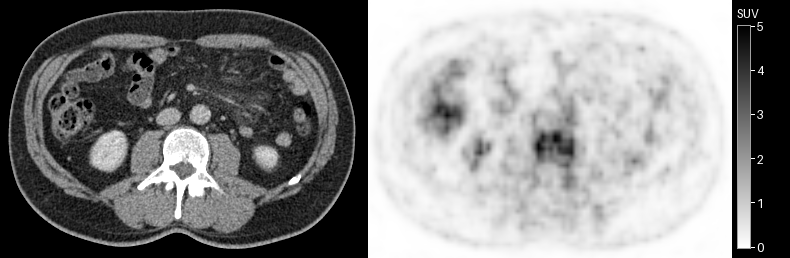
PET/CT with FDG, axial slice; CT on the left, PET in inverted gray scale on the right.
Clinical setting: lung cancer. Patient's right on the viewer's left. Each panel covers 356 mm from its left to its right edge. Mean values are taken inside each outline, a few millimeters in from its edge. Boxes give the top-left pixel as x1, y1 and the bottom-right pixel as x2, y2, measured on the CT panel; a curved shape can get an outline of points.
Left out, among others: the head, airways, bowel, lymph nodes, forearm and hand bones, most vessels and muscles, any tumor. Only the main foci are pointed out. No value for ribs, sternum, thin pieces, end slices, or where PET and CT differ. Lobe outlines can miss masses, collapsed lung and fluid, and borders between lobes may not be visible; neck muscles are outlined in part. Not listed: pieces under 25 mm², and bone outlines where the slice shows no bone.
Abdomen.
Left kidney at x1=255 y1=146 x2=278 y2=168. Right kidney: x1=90 y1=130 x2=126 y2=171. Aorta x1=190 y1=104 x2=210 y2=123: SUVmean 2.2. Inferior vena cava x1=156 y1=107 x2=180 y2=125: SUVmean 1.6. The left deep back muscles are at x1=184 y1=190 x2=249 y2=228, SUVmean 1.0. Right deep back muscles x1=116 y1=187 x2=174 y2=225: SUVmean 0.9. Left psoas, x1=210 y1=135 x2=238 y2=177, SUVmean 0.9. Right psoas, x1=130 y1=132 x2=161 y2=172, SUVmean 1.2. Vertebrae (parts of two levels) outline 178,129 194,130 206,140 204,169 217,184 217,188 204,186 201,194 196,194 195,184 188,182 181,193 180,217 175,216 178,187 174,180 159,180 138,188 164,163 165,140 and x1=188 y1=184 x2=195 y2=194: SUVmean 3.3. Left rib: x1=290 y1=175 x2=300 y2=183.
There is also increased uptake at x1=76 y1=111 x2=83 y2=117 (peak SUV 4.8 in this picture), outside the named organs.